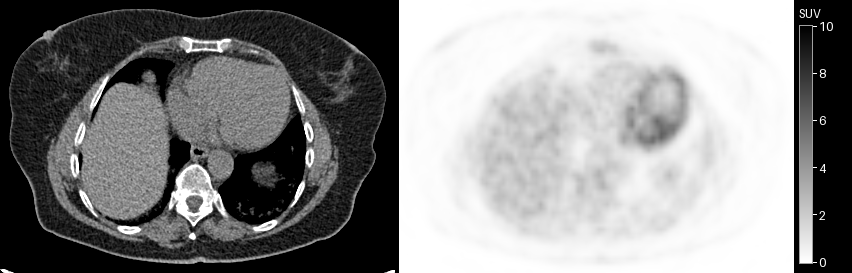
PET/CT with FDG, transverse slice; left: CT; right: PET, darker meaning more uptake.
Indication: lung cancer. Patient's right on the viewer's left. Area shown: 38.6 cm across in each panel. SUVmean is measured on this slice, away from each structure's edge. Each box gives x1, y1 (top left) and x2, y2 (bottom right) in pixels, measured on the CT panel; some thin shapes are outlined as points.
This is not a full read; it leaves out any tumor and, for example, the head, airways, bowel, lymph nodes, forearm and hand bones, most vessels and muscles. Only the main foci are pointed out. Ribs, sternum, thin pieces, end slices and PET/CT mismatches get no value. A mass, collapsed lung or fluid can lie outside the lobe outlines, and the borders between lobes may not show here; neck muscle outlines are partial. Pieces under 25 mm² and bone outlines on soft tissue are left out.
Level of the lung bases and upper abdomen.
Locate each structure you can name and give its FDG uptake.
Outlined structures:
Liver: x1=82 y1=83 x2=167 y2=218; SUVmean about 2.1
Left lower lobe: outline 264,150 265,155 252,157 247,162 248,181 265,193 274,192 283,182 287,196 278,197 275,205 265,208 263,204 251,204 243,194 248,206 242,209 243,202 235,199 233,212 230,212 219,188 232,176 238,156 255,155 and x1=267 y1=142 x2=304 y2=181
Right lower lobe: x1=171 y1=139 x2=189 y2=166 and x1=151 y1=210 x2=160 y2=216
Right middle lobe: x1=107 y1=58 x2=172 y2=94
Left upper lobe: x1=276 y1=115 x2=304 y2=145
Myocardium: outline 262,68 275,69 286,80 288,116 271,141 258,147 239,147 232,138 255,137 275,121 282,105 281,83 272,74 261,74 247,86 240,101 224,115 220,124 216,111 247,75; SUVmean about 3.7
Right atrium: x1=168 y1=86 x2=212 y2=134; SUVmean about 1.6
Left ventricle: x1=221 y1=75 x2=281 y2=139; SUVmean about 3.2
Right ventricle: x1=187 y1=58 x2=261 y2=111; SUVmean about 1.6
Aorta: x1=208 y1=149 x2=232 y2=179; SUVmean about 1.6
Inferior vena cava: x1=178 y1=128 x2=201 y2=139
Left deep back muscles: x1=199 y1=217 x2=241 y2=239; SUVmean about 1.0
Right deep back muscles: x1=148 y1=217 x2=187 y2=241; SUVmean about 1.0
Sternum: x1=189 y1=40 x2=221 y2=50
Vertebrae (parts of two levels): x1=175 y1=165 x2=214 y2=210 and x1=178 y1=211 x2=211 y2=224; SUVmean about 2.3
Right ribs: x1=90 y1=77 x2=107 y2=110 and x1=75 y1=125 x2=84 y2=145 and x1=71 y1=155 x2=78 y2=177 and x1=81 y1=191 x2=97 y2=216 and x1=169 y1=192 x2=176 y2=209 and x1=118 y1=226 x2=140 y2=233
Left ribs: x1=293 y1=89 x2=304 y2=113 and x1=305 y1=123 x2=312 y2=141 and x1=305 y1=149 x2=312 y2=167 and x1=290 y1=182 x2=303 y2=207 and x1=214 y1=194 x2=226 y2=216 and x1=253 y1=220 x2=275 y2=230